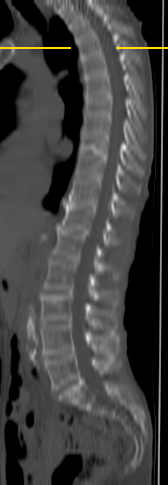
Sagittal CT along the spine; the yellow line, broken over the vertebra, marks the level of the next picture.
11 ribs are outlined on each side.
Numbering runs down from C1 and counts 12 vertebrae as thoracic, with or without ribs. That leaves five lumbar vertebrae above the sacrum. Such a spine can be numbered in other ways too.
The line runs through the body of T4.
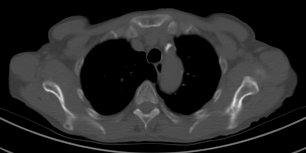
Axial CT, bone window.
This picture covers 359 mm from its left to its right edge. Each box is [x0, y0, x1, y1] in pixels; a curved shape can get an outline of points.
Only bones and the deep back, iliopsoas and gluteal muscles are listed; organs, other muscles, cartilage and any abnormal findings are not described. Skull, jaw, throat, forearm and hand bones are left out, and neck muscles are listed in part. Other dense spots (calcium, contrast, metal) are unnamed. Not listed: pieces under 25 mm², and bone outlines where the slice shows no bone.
Anatomy:
- T4 vertebra: [136, 81, 157, 103] and [134, 110, 159, 126]
- Left 2nd rib: [219, 58, 226, 73]
- Left 3rd rib: [213, 90, 220, 101]
- Left 4th rib: [194, 110, 202, 118]
- Left 5th rib: [166, 112, 174, 120]
- Right 2nd rib: [75, 60, 82, 74]
- Right 3rd rib: [78, 89, 83, 100]
- Right 4th rib: [89, 109, 98, 118]
- Sternum: [132, 15, 170, 27]
- Left clavicle: [167, 21, 177, 32]
- Right clavicle: [125, 25, 137, 36]
- Left humerus: [250, 67, 266, 83]
- Left scapula: outline 248,75 258,84 258,91 242,99 243,110 235,126 229,127 230,117 226,113 207,118 190,129 200,116 224,106 242,78
- Right scapula: outline 48,78 60,86 70,108 94,117 104,131 79,120 73,120 71,128 65,127 65,117 56,96 42,85
- Left deep back muscles: [150, 116, 169, 130]
- Right deep back muscles: [122, 116, 142, 130]